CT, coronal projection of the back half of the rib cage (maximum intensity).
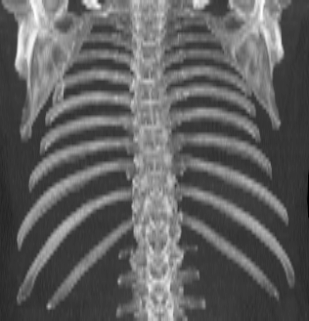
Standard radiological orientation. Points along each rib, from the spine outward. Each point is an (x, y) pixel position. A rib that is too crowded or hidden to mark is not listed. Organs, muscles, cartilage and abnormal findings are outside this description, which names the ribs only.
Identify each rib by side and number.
Right rib 1: (118, 5)
Left rib 1: (176, 6)
Right rib 3: (98, 22)
Left rib 3: (177, 25) (197, 21)
Right rib 4: (119, 39) (98, 35)
Left rib 4: (177, 41) (198, 37) (217, 43)
Right rib 5: (118, 56) (97, 54) (77, 59)
Left rib 5: (176, 58) (197, 53) (218, 56)
Right rib 6: (118, 74) (97, 72) (77, 78)
Left rib 6: (177, 76) (197, 72) (217, 74)
Right rib 7: (119, 97) (98, 97) (78, 101)
Left rib 7: (177, 93) (198, 89) (219, 93)
Right rib 8: (121, 120) (100, 121) (79, 124)
Left rib 8: (179, 114) (200, 114) (221, 115)
Right rib 9: (123, 143) (102, 143) (82, 149)
Left rib 9: (181, 139) (202, 139) (223, 141)
Right rib 10: (124, 164) (103, 168) (83, 176)
Left rib 10: (182, 162) (203, 166) (225, 174)
Right rib 11: (125, 193) (105, 198) (84, 211)
Left rib 11: (184, 189) (205, 195) (226, 208)
Right rib 12: (126, 223) (106, 242) (86, 262)
Left rib 12: (185, 217) (206, 232) (227, 248)